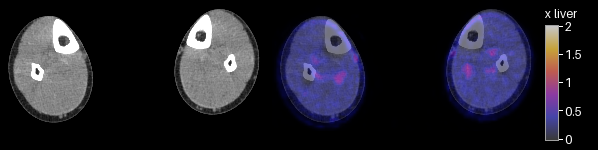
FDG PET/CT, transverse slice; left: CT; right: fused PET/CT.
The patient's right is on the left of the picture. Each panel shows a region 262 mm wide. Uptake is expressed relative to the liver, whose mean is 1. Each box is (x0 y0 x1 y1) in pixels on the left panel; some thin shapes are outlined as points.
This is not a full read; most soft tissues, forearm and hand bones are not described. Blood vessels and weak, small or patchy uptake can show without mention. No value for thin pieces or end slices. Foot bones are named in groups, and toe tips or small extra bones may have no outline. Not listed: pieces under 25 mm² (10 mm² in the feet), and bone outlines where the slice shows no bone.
The slice passes through the lower legs.
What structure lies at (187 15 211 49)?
Left tibia, about 0.1 x liver.
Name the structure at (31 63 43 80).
Right fibula.
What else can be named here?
Right tibia: (52 19 78 54); about 0.1 x liver
Left fibula: (224 54 236 72)